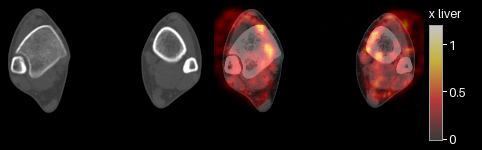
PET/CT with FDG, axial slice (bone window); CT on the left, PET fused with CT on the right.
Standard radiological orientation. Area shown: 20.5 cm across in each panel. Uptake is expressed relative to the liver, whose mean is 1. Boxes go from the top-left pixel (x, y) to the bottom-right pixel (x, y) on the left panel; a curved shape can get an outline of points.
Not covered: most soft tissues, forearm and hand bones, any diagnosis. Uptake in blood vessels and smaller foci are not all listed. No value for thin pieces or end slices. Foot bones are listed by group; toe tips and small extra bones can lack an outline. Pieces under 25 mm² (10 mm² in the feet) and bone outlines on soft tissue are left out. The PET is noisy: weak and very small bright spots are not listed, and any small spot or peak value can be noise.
Lower legs.
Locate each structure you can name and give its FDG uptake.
Structures:
- Left fibula: (182, 56) to (197, 73)
- Right fibula: (11, 55) to (26, 74); mean uptake 0.3 times the liver's
- Left tibia: (152, 26) to (186, 64); mean uptake 0.2 times the liver's
- Right tibia: (15, 25) to (66, 78); mean uptake 0.2 times the liver's